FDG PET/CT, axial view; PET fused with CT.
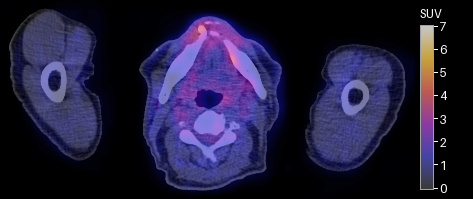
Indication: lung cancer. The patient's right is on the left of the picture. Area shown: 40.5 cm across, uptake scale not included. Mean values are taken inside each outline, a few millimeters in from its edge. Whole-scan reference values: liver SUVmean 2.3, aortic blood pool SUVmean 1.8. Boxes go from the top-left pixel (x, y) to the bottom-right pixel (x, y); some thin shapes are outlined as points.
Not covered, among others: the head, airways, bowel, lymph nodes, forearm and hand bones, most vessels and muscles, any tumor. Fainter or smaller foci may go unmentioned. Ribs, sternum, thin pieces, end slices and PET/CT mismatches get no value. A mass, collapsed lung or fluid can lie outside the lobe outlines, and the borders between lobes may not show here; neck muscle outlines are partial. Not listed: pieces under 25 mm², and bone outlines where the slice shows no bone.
Level of the middle cervical spine.
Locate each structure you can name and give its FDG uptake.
[{"structure": "left humerus", "location": "(341, 80) to (368, 115)", "uptake": "SUVmean 0.7"}, {"structure": "right humerus", "location": "(41, 61) to (66, 102)", "uptake": "SUVmean 0.8"}, {"structure": "cervical vertebrae (parts of two levels)", "location": "(195, 111) to (223, 133) and outline (232, 121) (239, 126) (230, 131) (234, 134) (234, 139) (213, 149) (216, 158) (214, 160) (204, 156) (200, 147) (184, 142) (180, 137) (191, 134) (201, 145) (208, 148) (223, 136) (231, 127) and (180, 131) to (190, 136)", "uptake": "SUVmean 1.6"}]
Focal uptake at the level of the middle of the neck, over 4 cm in front of the spine, near the midline, at (189, 23) to (206, 39): peak SUV 3.9 in this picture.